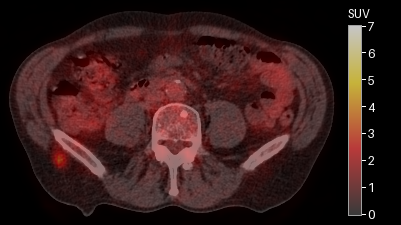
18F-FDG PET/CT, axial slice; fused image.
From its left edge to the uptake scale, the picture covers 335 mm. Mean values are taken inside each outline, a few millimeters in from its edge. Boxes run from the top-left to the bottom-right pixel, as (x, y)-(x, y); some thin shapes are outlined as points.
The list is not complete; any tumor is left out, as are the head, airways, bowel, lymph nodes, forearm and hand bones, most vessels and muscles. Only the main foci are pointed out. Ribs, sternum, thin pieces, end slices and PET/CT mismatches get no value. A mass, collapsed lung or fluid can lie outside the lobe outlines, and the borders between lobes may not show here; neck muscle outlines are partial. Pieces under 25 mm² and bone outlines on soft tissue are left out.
Lower abdomen, at the iliac crests.
| Structure | Location | Uptake |
|---|---|---|
| aorta | (166, 80)-(186, 99) | SUVmean 1.7 |
| inferior vena cava | (146, 89)-(163, 102) | - |
| left deep back muscles | (181, 162)-(238, 205) | SUVmean 0.6 |
| right deep back muscles | (107, 160)-(168, 204) | SUVmean 0.5 |
| left psoas | (207, 102)-(243, 145) | SUVmean 0.6 |
| right psoas | (106, 102)-(146, 144) | SUVmean 0.7 |
| left ilium | outline (283, 134) (289, 134) (289, 138) (280, 150) (252, 170) (239, 167) (253, 152) | SUVmean 0.9 |
| right ilium | outline (50, 126) (65, 132) (88, 149) (105, 168) (102, 178) (62, 147) | SUVmean 1.1 |
| vertebra | (147, 103)-(206, 195) | SUVmean 1.5 |